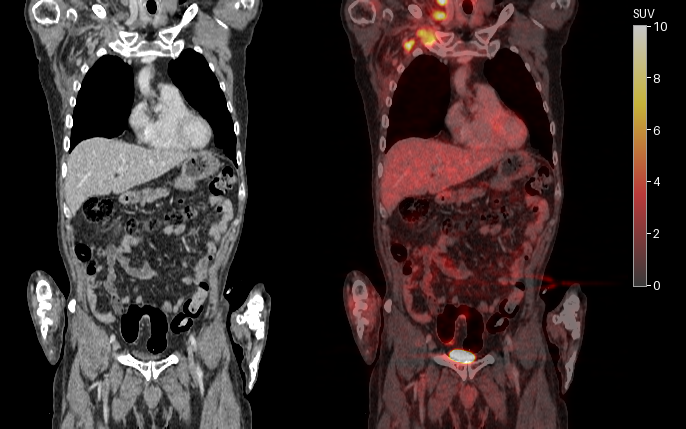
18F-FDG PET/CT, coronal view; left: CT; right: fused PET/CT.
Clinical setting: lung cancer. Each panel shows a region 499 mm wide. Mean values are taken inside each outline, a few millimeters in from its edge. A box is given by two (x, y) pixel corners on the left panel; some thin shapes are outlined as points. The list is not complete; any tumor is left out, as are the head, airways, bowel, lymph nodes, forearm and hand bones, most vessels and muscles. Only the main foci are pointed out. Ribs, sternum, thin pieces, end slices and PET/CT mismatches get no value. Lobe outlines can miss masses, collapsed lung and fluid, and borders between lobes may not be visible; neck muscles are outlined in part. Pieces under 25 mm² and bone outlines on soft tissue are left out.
The plane lies in the front part of the trunk.
Urinary bladder, (132, 350)-(159, 359), peak above SUV 10, the top of the scale. Liver (65, 139)-(192, 214): SUVmean 2.5. Left lower lobe: (222, 148)-(235, 164). Right lower lobe: (70, 141)-(76, 149) and (83, 131)-(88, 136). Right middle lobe (71, 101)-(129, 141): SUVmean 0.4. Left upper lobe (168, 51)-(235, 147): SUVmean 0.4. The right upper lobe is at (77, 56)-(132, 106), SUVmean 0.5. Pancreas (141, 187)-(168, 205): SUVmean 1.4. Stomach (172, 152)-(219, 190) and (119, 191)-(140, 201) and (143, 187)-(151, 194): SUVmean 0.9. Left thyroid lobe at (152, 9)-(160, 25). The right thyroid lobe is at (138, 0)-(151, 25), SUVmean 2.1. The myocardium is at (176, 112)-(213, 149), SUVmean 2.8. The right atrium is at (129, 103)-(149, 140), SUVmean 1.4. Left ventricle (186, 120)-(208, 145): SUVmean 2.1. Right ventricle, (146, 96)-(189, 151), SUVmean 1.9. The aorta is at (138, 67)-(150, 95), SUVmean 1.6. Left external iliac or femoral artery at (190, 335)-(196, 349). Left femoral artery at (196, 363)-(201, 372). Right external iliac or femoral artery: (110, 333)-(114, 342). Left external iliac or femoral vein at (186, 341)-(193, 368). Right external iliac or femoral vein: (112, 341)-(118, 349). The portal and splenic vein is at (116, 167)-(125, 173). Pulmonary artery, (158, 84)-(178, 96), SUVmean 1.6. Left iliopsoas (197, 318)-(221, 368): SUVmean 0.7. Right iliopsoas, (77, 315)-(109, 377), SUVmean 0.8. The left pubic bone is at (152, 354)-(177, 377), SUVmean 1.1. Right pubic bone, outline (127, 354) (139, 362) (149, 363) (148, 379) (134, 366) (119, 361) (119, 356) (126, 356), SUVmean 2.0. The right ilium is at (68, 300)-(74, 312). The left clavicle is at outline (193, 4) (196, 6) (195, 14) (190, 20) (182, 24) (172, 42) (165, 44) (161, 40) (159, 32) (178, 26) (186, 9), SUVmean 1.1. Right clavicle (119, 32)-(137, 44) and (93, 6)-(104, 18): SUVmean 2.0. Left humerus at (240, 0)-(252, 8) and (235, 2)-(238, 8). Right humerus, (32, 0)-(58, 23), SUVmean 0.8. The right scapula is at (66, 9)-(75, 18). The sternum is at (130, 41)-(169, 55). Right ribs at (110, 39)-(130, 55) and (96, 49)-(105, 55) and (82, 66)-(87, 72) and (74, 82)-(79, 91) and (70, 97)-(75, 106) and (65, 116)-(72, 128) and (63, 137)-(69, 151) and (62, 163)-(65, 175) and (63, 202)-(67, 211). Left ribs at (171, 39)-(182, 57) and (194, 47)-(201, 53) and (209, 64)-(213, 70) and (219, 82)-(224, 91) and (227, 103)-(231, 111) and (233, 122)-(237, 134) and (236, 152)-(240, 164) and (239, 184)-(243, 194).
Focal uptake in the lower neck, right of the midline, at (119, 0)-(132, 6): peak above SUV 10, the top of the scale. A focus of increased uptake lies in the chest, right of the midline, next to a right rib, at (87, 39)-(100, 51); peak SUV 9.6 in this picture. A focus of increased uptake lies in the lower neck or upper chest, right of the midline, at (114, 7)-(131, 21); peak SUV 9.3 in this picture. Focal uptake in the chest, right of the midline, next to a right rib and the right clavicle, at (100, 26)-(121, 46): peak SUV 7.2 in this picture.
Further areas of uptake in the abdomen or pelvis: (132, 341)-(135, 344); peak SUV 4.3 in this picture.